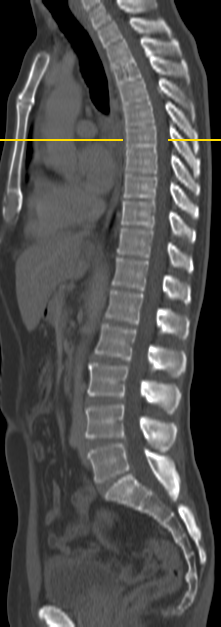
Sagittal CT along the spine; the yellow line, broken over the vertebra, marks the level of the next picture.
The slice is at T7.
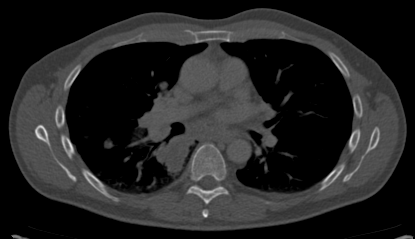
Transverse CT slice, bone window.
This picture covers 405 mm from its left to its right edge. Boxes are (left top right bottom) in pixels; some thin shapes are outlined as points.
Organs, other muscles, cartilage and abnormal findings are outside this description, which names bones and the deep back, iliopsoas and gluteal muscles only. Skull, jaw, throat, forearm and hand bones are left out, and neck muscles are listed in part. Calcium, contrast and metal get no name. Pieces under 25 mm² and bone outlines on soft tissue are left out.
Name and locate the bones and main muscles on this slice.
The part of T6 is at (203 209 208 216). The T7 vertebra is at (191 144 225 180) and (186 186 228 202). The left 3rd rib is at (280 32 288 37). Left 4th rib at (329 54 348 76). The left 5th rib is at (352 95 362 117). The left 6th rib is at (349 129 359 153). Left 7th rib: (318 164 344 191). Right 3rd rib: (112 35 144 46). Right 4th rib: (64 64 80 90). Right 5th rib: (55 106 63 128). The right 6th rib is at (61 135 73 159). Right 7th rib: (83 171 119 200). The sternum is at (193 30 231 42). Left scapula: (344 128 379 180). Right scapula at outline 40,124 47,131 53,154 74,176 75,180 69,177 56,161 48,145 36,136 35,129. Left deep back muscles at (212 197 256 217). Right deep back muscles at (160 195 200 216).